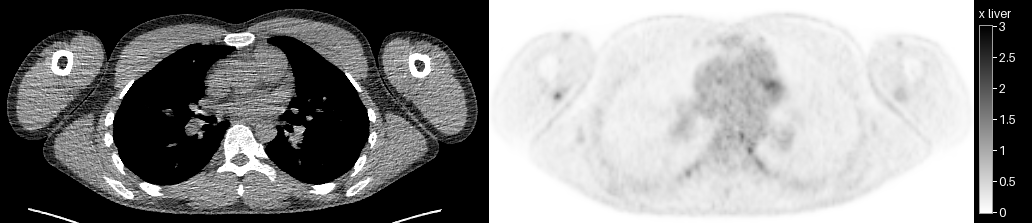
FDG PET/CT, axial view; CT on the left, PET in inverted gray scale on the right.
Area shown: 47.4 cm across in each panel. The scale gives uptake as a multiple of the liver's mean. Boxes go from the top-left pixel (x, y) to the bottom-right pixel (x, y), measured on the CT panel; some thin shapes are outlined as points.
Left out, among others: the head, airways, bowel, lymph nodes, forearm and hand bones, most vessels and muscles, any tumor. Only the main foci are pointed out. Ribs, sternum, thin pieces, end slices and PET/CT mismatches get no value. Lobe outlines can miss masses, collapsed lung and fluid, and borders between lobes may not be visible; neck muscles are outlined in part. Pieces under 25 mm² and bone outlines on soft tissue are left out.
Chest.
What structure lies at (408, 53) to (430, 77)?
Left humerus, about 0.1 x liver.
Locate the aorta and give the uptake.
At (226, 63) to (254, 90) and (254, 122) to (274, 144); about 0.8 x liver.
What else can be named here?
Left atrium: (228, 96) to (272, 116); about 0.8 x liver
Lower lobe of the left lung: (264, 129) to (362, 184); about 0.3 x liver
Right ventricular outflow tract where it becomes the main pulmonary artery: (255, 49) to (284, 80)
Upper lobe of the left lung: (266, 37) to (366, 144); about 0.2 x liver
Left ribs: (347, 73) to (359, 89) and (369, 109) to (374, 120) and (370, 132) to (375, 145) and (257, 146) to (266, 158) and (354, 157) to (364, 174) and (312, 184) to (334, 193)
Upper lobe of the right lung: (134, 45) to (233, 90); about 0.2 x liver
Left paraspinal muscles: (245, 174) to (286, 200); about 0.3 x liver
Right humerus: (51, 50) to (72, 75); about 0.1 x liver
Right ribs: (120, 81) to (132, 97) and (105, 113) to (112, 125) and (105, 134) to (111, 144) and (113, 155) to (122, 171) and (140, 183) to (160, 195)
Right atrium: (211, 64) to (224, 82)
Sternum: (225, 33) to (253, 45)
Left scapula: (347, 179) to (367, 195)
Right paraspinal muscles: (193, 174) to (235, 200); about 0.3 x liver
Vertebrae (parts of two levels): (218, 126) to (275, 179) and (239, 185) to (243, 194); about 0.8 x liver
Right scapula: (106, 178) to (132, 198)
Lower lobe of the right lung: (114, 122) to (228, 185); about 0.3 x liver
Middle lobe of the right lung: (112, 85) to (202, 128); about 0.2 x liver